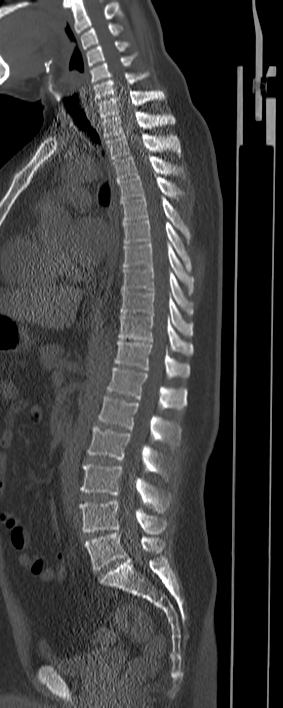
Sagittal CT following the curve of the spine, bone window.
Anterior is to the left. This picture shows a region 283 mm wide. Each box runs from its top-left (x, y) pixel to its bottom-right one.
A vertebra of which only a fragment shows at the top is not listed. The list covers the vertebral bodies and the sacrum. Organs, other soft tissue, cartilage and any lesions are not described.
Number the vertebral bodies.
Vertebral bodies, top to bottom:
C2: (70, 0) to (91, 32) (cut by the top edge)
C3: (81, 30) to (97, 46)
C4: (87, 48) to (102, 62)
C5: (92, 66) to (108, 79)
C6: (95, 82) to (112, 95)
C7: (100, 99) to (117, 116)
T1: (102, 118) to (121, 135)
T2: (108, 138) to (128, 156)
T3: (115, 159) to (136, 177)
T4: (120, 178) to (142, 197)
T5: (124, 199) to (146, 219)
T6: (125, 221) to (149, 240)
T7: (125, 246) to (152, 265)
T8: (125, 270) to (152, 287)
T9: (122, 293) to (152, 311)
T10: (120, 316) to (152, 339)
T11: (117, 342) to (149, 367)
T12: (108, 369) to (145, 395)
L1: (100, 399) to (138, 428)
L2: (89, 429) to (128, 458)
L3: (83, 467) to (120, 494)
L4: (83, 502) to (118, 531)
L5: (88, 533) to (125, 568)
Sacrum and coccyx: (101, 558) to (185, 698)